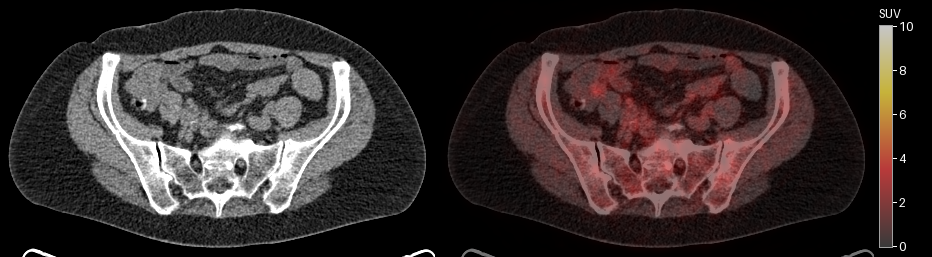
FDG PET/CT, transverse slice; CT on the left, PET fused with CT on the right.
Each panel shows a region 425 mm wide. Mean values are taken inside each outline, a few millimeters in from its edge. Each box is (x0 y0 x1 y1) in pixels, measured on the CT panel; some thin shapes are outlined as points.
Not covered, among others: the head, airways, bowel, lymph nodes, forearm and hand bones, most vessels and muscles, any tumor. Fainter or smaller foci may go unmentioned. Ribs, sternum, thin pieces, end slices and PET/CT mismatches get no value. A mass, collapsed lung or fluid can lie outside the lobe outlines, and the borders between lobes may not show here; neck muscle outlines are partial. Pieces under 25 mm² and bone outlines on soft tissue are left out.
Pelvic level.
Left iliac artery at (265 103 271 111). Right iliac artery at (186 101 194 108). The left iliac vein is at (249 116 271 130), SUVmean 1.5. The right iliac vein is at (180 111 195 124). Left deep back muscles, (226 200 258 216), SUVmean 0.8. Right deep back muscles (186 200 212 216): SUVmean 0.7. Left gluteus maximus (295 177 331 204): SUVmean 0.5. The right gluteus maximus is at (89 162 145 206), SUVmean 0.7. The left gluteus medius is at outline 360,88 372,106 368,139 348,161 319,178 306,181 304,173 313,159 352,122 356,93, SUVmean 0.9. Right gluteus medius outline 72,94 81,97 98,127 128,157 134,166 134,176 96,158 76,144 70,136 66,118 67,103: SUVmean 0.9. Right gluteus minimus at (87 70 105 127). The left iliacus is at outline 332,79 337,91 337,105 328,127 311,138 290,135 326,112, SUVmean 0.8. The left psoas is at (270 97 300 125), SUVmean 0.9. Right iliacus outline 113,91 133,117 155,126 157,135 141,138 127,132 113,110: SUVmean 1.0. The right psoas is at (159 93 183 121), SUVmean 0.8. The left ilium is at outline 340,60 349,66 348,115 306,163 288,206 280,212 270,212 264,194 272,187 270,179 273,174 281,169 286,140 305,142 314,139 329,127 335,116 338,91 332,62, SUVmean 1.7. The right ilium is at outline 106,53 118,54 111,83 115,118 136,139 155,143 158,170 168,177 169,195 177,202 177,207 169,213 159,213 152,206 132,159 122,149 99,110 98,83 102,56, SUVmean 1.5. The sacrum is at (159 134 282 213) and (229 125 242 130), SUVmean 1.7.